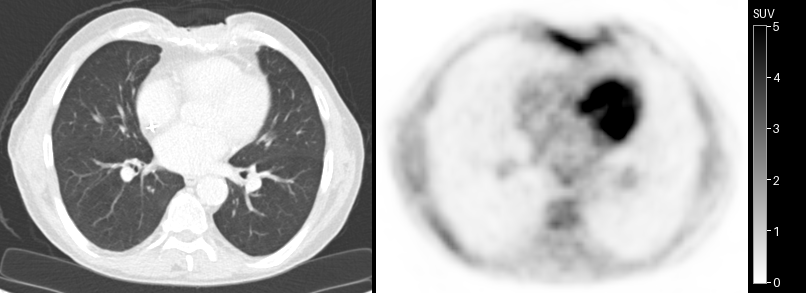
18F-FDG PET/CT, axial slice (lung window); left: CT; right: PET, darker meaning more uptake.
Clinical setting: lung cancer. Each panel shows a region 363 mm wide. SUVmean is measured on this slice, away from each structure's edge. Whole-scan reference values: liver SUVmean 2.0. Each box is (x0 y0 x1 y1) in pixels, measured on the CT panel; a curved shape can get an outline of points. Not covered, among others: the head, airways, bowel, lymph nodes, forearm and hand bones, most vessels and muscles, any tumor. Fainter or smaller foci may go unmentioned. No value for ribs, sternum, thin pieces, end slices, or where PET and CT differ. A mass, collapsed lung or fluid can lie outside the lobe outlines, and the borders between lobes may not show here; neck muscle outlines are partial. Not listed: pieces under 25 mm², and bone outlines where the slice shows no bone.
Thoracic level.
On this slice:
Lower lobe of the left lung: (213 154 323 256) and (228 160 247 168); mean SUV 0.3, well below the liver
Lower lobe of the right lung: (53 145 184 252); mean SUV 0.3, well below the liver
Middle lobe of the right lung: (51 40 161 153); mean SUV 0.3, well below the liver
Upper lobe of the left lung: (230 46 324 167); mean SUV 0.4, well below the liver
Heart muscle: (204 74 272 142); above the display maximum of SUV 5
Left atrium: (156 125 226 172); mean SUV 1.5, below the liver
Right atrium: (136 79 178 132); mean SUV 1.6, below the liver
Left ventricle: (199 88 256 135); above the display maximum of SUV 5
Right ventricle: (173 56 244 98); mean SUV 1.5, below the liver
Aorta: (197 176 227 204) and (181 102 198 122); mean SUV 1.2, below the liver
Left paraspinal muscles: (194 253 236 273); mean SUV 1.1
Right paraspinal muscles: (137 251 184 270); mean SUV 1.0
Vertebrae (parts of two levels): (165 196 206 233) and outline 171,237 184,243 203,239 215,250 216,258 211,259 207,251 200,247 190,252 178,247 162,249 and (187 256 192 269); mean SUV 2.3
Right ribs: (53 71 72 104) and (44 136 52 167) and outline 57,203 61,203 73,227 86,240 87,249 98,256 91,255 74,241 60,218 and (148 225 168 249)
Left ribs: (314 88 329 119) and (321 153 332 192) and outline 304,231 292,252 278,264 266,267 247,264 260,262 278,253
An area of increased uptake lies in the chest, near the midline, covering (170 30 231 49); peak above the display maximum of SUV 5.